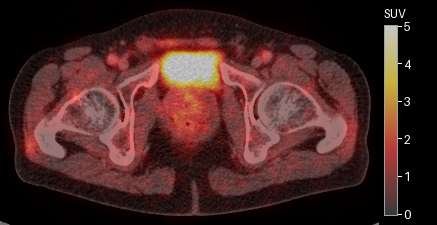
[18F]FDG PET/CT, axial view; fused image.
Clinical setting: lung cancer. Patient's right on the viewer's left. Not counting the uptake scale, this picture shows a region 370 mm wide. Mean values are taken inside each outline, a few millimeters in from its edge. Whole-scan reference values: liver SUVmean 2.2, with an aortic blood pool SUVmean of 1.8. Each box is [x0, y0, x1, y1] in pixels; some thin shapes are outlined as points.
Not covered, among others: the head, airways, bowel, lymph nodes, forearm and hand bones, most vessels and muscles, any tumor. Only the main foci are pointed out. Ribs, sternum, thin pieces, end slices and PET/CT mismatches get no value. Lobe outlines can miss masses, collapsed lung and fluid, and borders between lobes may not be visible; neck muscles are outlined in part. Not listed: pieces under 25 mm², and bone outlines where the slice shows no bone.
Pelvis.
Outlined structures:
- Urinary bladder: [158, 51, 223, 89]; peak above SUV 5, the top of the scale
- Left femoral artery: [262, 51, 272, 61]
- Right femoral artery: [107, 54, 116, 64]
- Left femoral vein: [251, 56, 261, 67]
- Right femoral vein: [117, 59, 129, 68]
- Left gluteus maximus: [211, 153, 341, 195]; SUVmean 0.7
- Right gluteus maximus: [42, 156, 172, 193]; SUVmean 0.7
- Right gluteus medius: [30, 108, 36, 124]
- Left iliopsoas: [271, 56, 301, 78]; SUVmean 0.8
- Right iliopsoas: [79, 57, 109, 79]; SUVmean 0.9
- Left acetabulum, superior pubic ramus and ischium: outline 220,62 250,74 263,85 253,100 253,116 276,129 278,141 267,148 261,161 248,162 245,159 244,93 222,79; SUVmean 1.0
- Right acetabulum, superior pubic ramus and ischium: outline 154,63 159,65 158,78 149,87 140,88 132,99 132,161 116,164 100,134 125,118 125,106 117,86 143,73; SUVmean 1.1
- Left femur: [258, 81, 346, 152]; SUVmean 0.6
- Right femur: [35, 86, 119, 156]; SUVmean 0.7